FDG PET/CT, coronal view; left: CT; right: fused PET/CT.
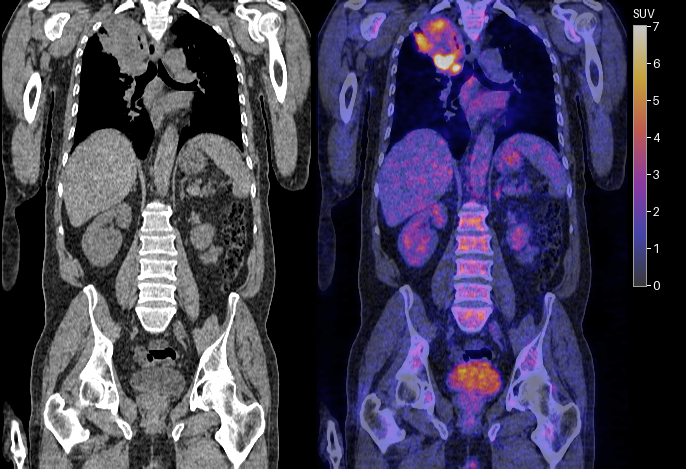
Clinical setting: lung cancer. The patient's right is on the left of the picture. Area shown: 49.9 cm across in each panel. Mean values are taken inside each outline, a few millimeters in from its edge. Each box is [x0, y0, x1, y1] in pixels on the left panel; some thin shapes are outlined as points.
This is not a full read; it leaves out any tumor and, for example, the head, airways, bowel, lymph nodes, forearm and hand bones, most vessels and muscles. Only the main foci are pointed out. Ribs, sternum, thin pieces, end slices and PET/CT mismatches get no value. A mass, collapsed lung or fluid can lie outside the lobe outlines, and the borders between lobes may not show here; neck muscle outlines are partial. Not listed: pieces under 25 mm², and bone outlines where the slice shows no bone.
The plane lies in the middle of the trunk.
| Structure | Location | Uptake |
|---|---|---|
| left adrenal gland | [180, 184, 184, 198] | - |
| right adrenal gland | [129, 182, 135, 190] | - |
| urinary bladder | [130, 370, 184, 395] | peak SUV 6.0 in this picture |
| left kidney | [190, 223, 215, 250] | SUVmean about 2.4 |
| right kidney | [82, 203, 130, 265] | SUVmean about 2.4 |
| liver | [63, 129, 135, 226] | SUVmean about 1.8 |
| left lower lobe | [177, 105, 242, 151] | SUVmean about 0.6 |
| right lower lobe | [72, 98, 153, 158] and [136, 99, 142, 106] and [122, 90, 123, 95] | SUVmean about 0.7 |
| right middle lobe | [79, 86, 121, 104] | SUVmean about 0.4 |
| left upper lobe | [171, 15, 238, 110] | SUVmean about 0.5 |
| right upper lobe | [80, 36, 130, 89] | SUVmean about 0.4 |
| pancreas | [190, 188, 206, 194] | - |
| spleen | [186, 133, 248, 198] | SUVmean about 1.6 |
| stomach | [179, 148, 204, 173] | SUVmean about 2.4 |
| left atrium | [158, 98, 173, 108] | - |
| aorta | [154, 122, 178, 192] and [166, 51, 185, 72] | SUVmean about 1.7 |
| left iliac vein | [174, 323, 184, 337] | - |
| portal and splenic vein | [188, 186, 196, 190] and [197, 178, 201, 181] | - |
| pulmonary artery | [177, 71, 193, 82] | SUVmean about 1.3 |
| left gluteus medius | [235, 302, 266, 397] | SUVmean about 0.8 |
| right gluteus medius | [47, 291, 86, 395] | SUVmean about 0.8 |
| left gluteus minimus | outline 229,334 234,336 234,355 243,382 246,383 248,388 248,395 243,395 230,372 225,354 225,343 | SUVmean about 0.9 |
| right gluteus minimus | outline 88,334 91,334 93,338 91,355 71,387 60,391 63,383 80,359 | SUVmean about 0.8 |
| left psoas | [175, 234, 196, 316] | SUVmean about 0.9 |
| left iliopsoas | [194, 313, 227, 350] | SUVmean about 1.0 |
| right psoas | [116, 236, 139, 305] | SUVmean about 0.8 |
| right iliopsoas | [98, 300, 117, 337] | SUVmean about 0.9 |
| left ilium and acetabulum | outline 230,293 236,293 238,296 234,316 231,319 224,343 225,361 231,373 231,382 211,382 204,387 202,385 198,390 198,395 203,398 207,408 190,410 190,394 197,368 199,367 200,356 204,349 222,333 228,324 230,312 228,296 | SUVmean about 1.6 |
| left inferior pubic (ischiopubic) ramus and ischium | [171, 422, 182, 440] | SUVmean about 1.5 |
| right ilium, acetabulum and ischium | outline 90,283 95,289 97,298 95,306 96,322 111,340 112,345 109,361 111,362 112,378 114,379 118,398 116,415 128,424 131,431 129,438 124,436 112,413 107,408 97,406 96,403 101,397 100,388 93,382 85,382 80,376 93,354 94,343 96,342 89,312 89,300 83,290 | SUVmean about 1.5 |
| left clavicle | [238, 0, 263, 5] | - |
| left femur | [202, 377, 263, 468] | SUVmean about 0.9 |
| right femur | [43, 379, 103, 453] | SUVmean about 0.9 |
| left humerus | [258, 9, 285, 102] | SUVmean about 0.9 |
| right humerus | [23, 71, 40, 123] | SUVmean about 0.8 |
| left scapula | [236, 4, 264, 42] and [267, 0, 284, 10] | SUVmean about 1.3 |
| right scapula | [44, 11, 73, 40] and [29, 0, 48, 10] | SUVmean about 1.5 |
| vertebrae (parts of 9 levels) | [140, 0, 175, 16] and [146, 17, 167, 33] and [151, 34, 162, 40] and [146, 201, 163, 207] and [141, 208, 171, 230] and [140, 234, 176, 254] and [139, 259, 175, 279] and [139, 283, 174, 303] and [136, 308, 175, 329] | SUVmean about 2.9 |
| right ribs | [115, 0, 132, 12] and [94, 23, 100, 29] and [82, 36, 86, 42] and [77, 49, 81, 55] and [75, 64, 79, 74] and [73, 84, 78, 95] and [72, 103, 76, 115] and [68, 128, 74, 138] and [63, 154, 67, 166] and [58, 182, 61, 194] and [59, 225, 62, 233] | - |
| left ribs | outline 180,0 182,0 186,6 189,6 190,8 194,9 196,11 196,16 194,16 189,10 178,7 177,4 and [169, 17, 171, 22] and [213, 26, 220, 33] and [227, 39, 232, 46] and [233, 54, 239, 63] and [237, 73, 242, 83] and [239, 94, 243, 104] and [241, 113, 246, 125] and [242, 133, 246, 143] and [247, 156, 251, 168] and [251, 184, 254, 196] and [253, 225, 255, 232] | - |
Increased uptake in or close to the urinary bladder lies at [137, 375, 139, 378] and [140, 362, 182, 391]; brightest of these: peak SUV 6.0 in this picture.
An area of increased uptake lies in the chest, right of the midline, next to the right upper lobe, covering [97, 19, 146, 74]; peak over SUV 7, where the scale ends. There is a focus of increased uptake in the chest, near the midline (peak SUV 4.0 in this picture), at [151, 77, 158, 85].